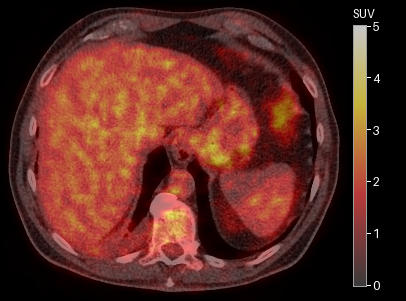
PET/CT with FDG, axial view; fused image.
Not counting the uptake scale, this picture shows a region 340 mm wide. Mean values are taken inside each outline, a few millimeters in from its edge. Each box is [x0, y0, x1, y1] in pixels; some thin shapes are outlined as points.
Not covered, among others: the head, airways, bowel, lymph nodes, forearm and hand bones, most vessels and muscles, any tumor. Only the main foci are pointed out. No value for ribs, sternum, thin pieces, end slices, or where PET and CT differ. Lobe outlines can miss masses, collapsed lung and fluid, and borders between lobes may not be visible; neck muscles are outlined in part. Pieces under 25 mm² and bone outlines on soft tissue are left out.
Level of the lung bases and upper abdomen.
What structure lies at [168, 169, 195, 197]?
Aorta, SUVmean about 1.7.
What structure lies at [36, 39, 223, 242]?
Liver, SUVmean about 2.1.
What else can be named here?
Right ribs: [41, 66, 55, 85] and [30, 116, 35, 134] and [27, 169, 34, 189] and [51, 233, 75, 254] and [116, 253, 137, 262]
Spleen: [219, 164, 294, 235]; SUVmean about 1.6
Left ribs: [302, 75, 317, 95] and [318, 122, 323, 141] and [312, 175, 318, 198] and [250, 244, 280, 263] and [194, 244, 197, 253] and [205, 256, 224, 266]
Inferior vena cava: [142, 136, 157, 146]
Left upper lobe: [293, 75, 312, 108]
Vertebrae (parts of two levels): [139, 195, 202, 269] and [166, 280, 172, 285]; SUVmean about 2.2
Stomach: [192, 86, 258, 163]; SUVmean about 2.1
Right deep back muscles: [110, 263, 164, 280]; SUVmean about 0.5
Left lower lobe: outline 192,162 204,175 204,195 215,234 230,249 246,255 219,257 202,245 198,189 195,176 188,169 and [313, 121, 315, 132]
Right lower lobe: outline 159,149 163,149 169,169 152,190 143,217 130,229 144,191 145,167
Left deep back muscles: [175, 267, 234, 283]; SUVmean about 0.5